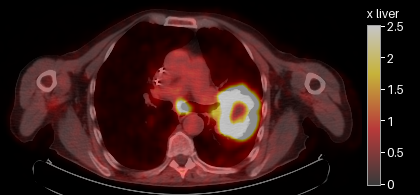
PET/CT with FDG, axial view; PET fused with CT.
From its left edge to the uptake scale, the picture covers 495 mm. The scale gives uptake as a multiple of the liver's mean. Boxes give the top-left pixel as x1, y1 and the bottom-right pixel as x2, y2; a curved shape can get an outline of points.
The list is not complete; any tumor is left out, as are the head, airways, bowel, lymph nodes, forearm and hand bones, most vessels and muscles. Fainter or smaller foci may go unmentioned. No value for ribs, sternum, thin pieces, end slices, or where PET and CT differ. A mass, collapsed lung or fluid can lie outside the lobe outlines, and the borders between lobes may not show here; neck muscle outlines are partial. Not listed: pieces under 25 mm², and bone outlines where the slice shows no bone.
Chest.
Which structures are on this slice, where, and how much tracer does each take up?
Structures:
Left lower lobe: x1=194 y1=117 x2=256 y2=166; mean uptake 0.4 times the liver's
Right lower lobe: x1=102 y1=109 x2=177 y2=168; mean uptake 0.2 times the liver's
Left upper lobe: x1=198 y1=29 x2=261 y2=98; mean uptake 0.3 times the liver's
Right upper lobe: x1=95 y1=23 x2=191 y2=130; mean uptake 0.2 times the liver's
Aorta: x1=165 y1=51 x2=188 y2=75 and x1=183 y1=113 x2=203 y2=135; mean uptake 0.7 times the liver's
Pulmonary artery: x1=159 y1=59 x2=211 y2=102; mean uptake 0.8 times the liver's
Left deep back muscles: x1=186 y1=170 x2=208 y2=180
Right deep back muscles: x1=159 y1=169 x2=179 y2=180
Left humerus: x1=305 y1=72 x2=324 y2=93; mean uptake 0.2 times the liver's
Right humerus: x1=37 y1=70 x2=56 y2=90; mean uptake 0.4 times the liver's
Left scapula: x1=251 y1=166 x2=260 y2=174
Right scapula: x1=89 y1=151 x2=110 y2=175
Sternum: x1=165 y1=16 x2=196 y2=27
Vertebrae (parts of two levels): x1=168 y1=133 x2=192 y2=156 and x1=186 y1=159 x2=194 y2=166 and x1=171 y1=161 x2=177 y2=165 and x1=170 y1=165 x2=193 y2=175 and x1=197 y1=168 x2=204 y2=175; mean uptake 0.6 times the liver's
Right ribs: x1=104 y1=44 x2=113 y2=59 and x1=90 y1=80 x2=94 y2=93 and x1=90 y1=106 x2=95 y2=118 and x1=94 y1=129 x2=101 y2=143 and x1=104 y1=153 x2=118 y2=168 and x1=144 y1=158 x2=169 y2=175
Left ribs: x1=244 y1=45 x2=252 y2=58 and x1=261 y1=76 x2=266 y2=90 and x1=262 y1=103 x2=266 y2=116 and x1=257 y1=127 x2=263 y2=140 and x1=248 y1=147 x2=258 y2=161 and outline 194,153 201,161 209,166 230,168 234,169 234,171 206,171 193,160 192,156
An area of increased uptake lies in the chest, left of the midline, next to the left lower lobe and the left upper lobe, covering x1=210 y1=83 x2=260 y2=141; peak above 2.5 times the liver's mean, the top of the scale. Focal uptake in the chest, near the midline, next to the pulmonary artery and the aorta, at x1=176 y1=98 x2=191 y2=114: peak above 2.5 times the liver's mean, the top of the scale.